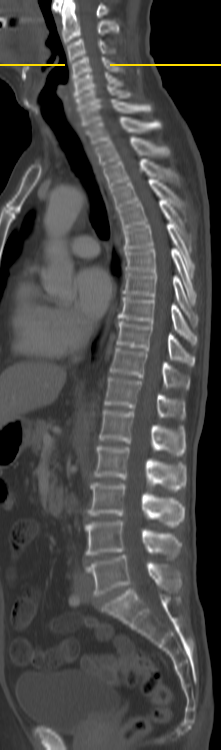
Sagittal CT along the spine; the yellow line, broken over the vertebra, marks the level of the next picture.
The slice is at C4.
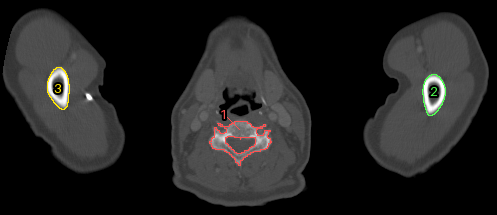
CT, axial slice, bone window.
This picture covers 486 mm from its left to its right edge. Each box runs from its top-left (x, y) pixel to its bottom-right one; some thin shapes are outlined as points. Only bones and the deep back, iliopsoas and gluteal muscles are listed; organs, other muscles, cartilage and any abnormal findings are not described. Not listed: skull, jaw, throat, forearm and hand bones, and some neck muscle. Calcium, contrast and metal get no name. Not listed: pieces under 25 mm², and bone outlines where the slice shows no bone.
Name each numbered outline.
1: C4 vertebra
2: left humerus
3: right humerus